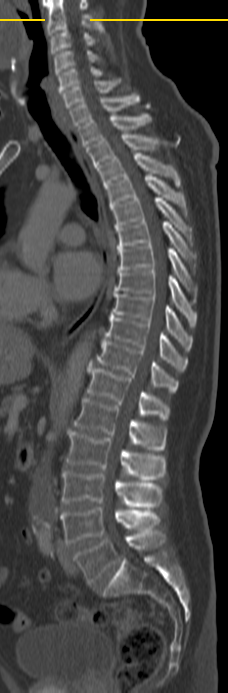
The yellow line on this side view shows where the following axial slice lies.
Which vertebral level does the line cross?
Level: C2.
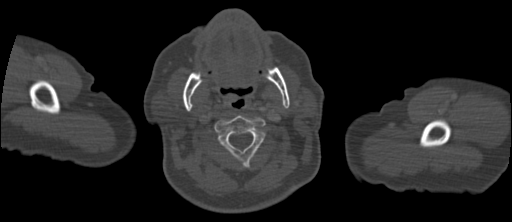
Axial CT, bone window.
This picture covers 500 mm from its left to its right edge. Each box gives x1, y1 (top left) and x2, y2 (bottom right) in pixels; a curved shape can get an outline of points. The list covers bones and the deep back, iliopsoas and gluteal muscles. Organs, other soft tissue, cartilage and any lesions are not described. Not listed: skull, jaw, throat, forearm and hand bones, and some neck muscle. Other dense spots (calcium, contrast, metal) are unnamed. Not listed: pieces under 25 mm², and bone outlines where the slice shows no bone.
Structures:
C2 vertebra: x1=214 y1=117 x2=265 y2=166
Left humerus: x1=419 y1=119 x2=450 y2=148
Right humerus: x1=29 y1=79 x2=60 y2=114